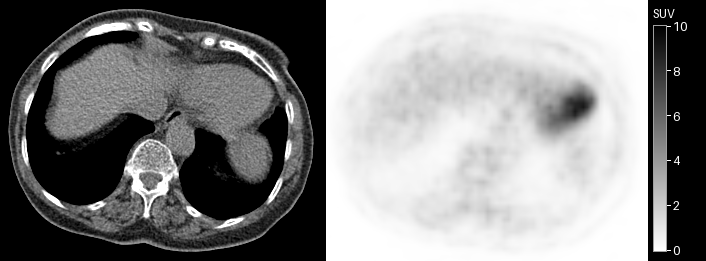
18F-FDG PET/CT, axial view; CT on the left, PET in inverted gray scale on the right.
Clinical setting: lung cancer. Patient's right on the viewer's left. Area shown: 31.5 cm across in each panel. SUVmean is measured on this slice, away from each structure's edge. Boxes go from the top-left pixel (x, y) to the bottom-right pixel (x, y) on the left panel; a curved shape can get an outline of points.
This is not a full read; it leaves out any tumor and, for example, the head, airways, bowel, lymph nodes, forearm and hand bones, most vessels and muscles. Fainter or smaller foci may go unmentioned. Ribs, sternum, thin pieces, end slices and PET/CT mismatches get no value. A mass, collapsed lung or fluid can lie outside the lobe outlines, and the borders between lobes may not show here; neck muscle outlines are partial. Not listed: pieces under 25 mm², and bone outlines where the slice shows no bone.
Level of the lung bases and upper abdomen.
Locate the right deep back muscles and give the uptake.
At (93, 195) to (140, 228); SUVmean 1.3.
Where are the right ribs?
At (89, 26) to (106, 34) and (42, 52) to (57, 71) and (25, 92) to (34, 112) and (22, 136) to (28, 163) and (42, 190) to (63, 206) and (87, 201) to (103, 209).
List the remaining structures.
Liver: (45, 43) to (177, 137); SUVmean 1.9
Left lower lobe: (179, 118) to (286, 219); SUVmean 0.5
Vertebrae (parts of two levels): (129, 140) to (175, 188) and outline (138, 186) (149, 192) (155, 189) (166, 189) (165, 194) (159, 194) (152, 200) (148, 217) (144, 216) (144, 207) (146, 206) (144, 198) (137, 191) (133, 191) (133, 187); SUVmean 1.7
Left ventricle: (253, 95) to (260, 100)
Aorta: (166, 123) to (194, 155); SUVmean 1.2
Right middle lobe: outline (110, 32) (132, 32) (134, 35) (129, 39) (93, 43) (66, 62) (53, 64) (81, 41)
Inferior vena cava: (133, 95) to (166, 120); SUVmean 1.0
Left upper lobe: (272, 109) to (286, 122)
Left ribs: (241, 47) to (275, 79) and (286, 101) to (292, 122) and (286, 140) to (291, 159) and (269, 178) to (282, 202) and (187, 207) to (201, 216) and (218, 217) to (243, 226)
Spleen: (232, 143) to (265, 182)
Right ventricle: (190, 66) to (254, 102); SUVmean 2.3
Right lower lobe: outline (55, 64) (61, 64) (52, 72) (40, 123) (44, 134) (57, 146) (44, 146) (41, 149) (44, 152) (51, 152) (59, 158) (78, 155) (132, 118) (149, 121) (154, 127) (131, 144) (114, 188) (94, 202) (72, 203) (55, 196) (36, 179) (30, 163) (27, 151) (30, 106) (42, 78); SUVmean 0.4
Myocardium: (212, 81) to (271, 131); SUVmean 6.3
Left deep back muscles: (153, 200) to (194, 231); SUVmean 1.5